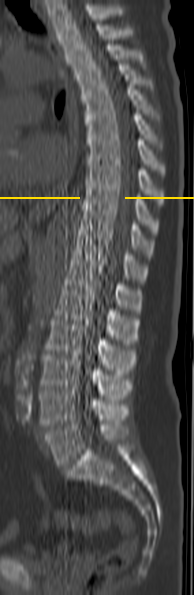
Sagittal CT along the spine; the yellow line, broken over the vertebra, marks the level of the next picture.
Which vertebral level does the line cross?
The line crosses the T9 vertebral body.
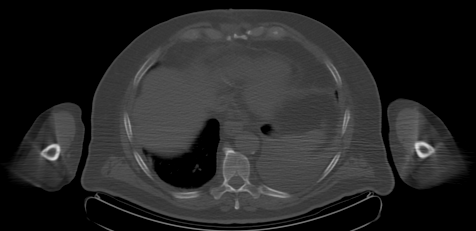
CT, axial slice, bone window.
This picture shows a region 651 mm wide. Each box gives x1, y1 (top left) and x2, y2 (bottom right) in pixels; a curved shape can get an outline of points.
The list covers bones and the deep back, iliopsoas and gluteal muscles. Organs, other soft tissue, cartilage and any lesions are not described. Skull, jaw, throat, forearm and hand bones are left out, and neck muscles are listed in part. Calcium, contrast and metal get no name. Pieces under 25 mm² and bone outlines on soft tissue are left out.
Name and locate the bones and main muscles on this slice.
Part of T8: x1=235 y1=199 x2=238 y2=208. The T9 vertebra is at x1=211 y1=150 x2=259 y2=198. The left 6th rib is at x1=326 y1=62 x2=341 y2=86. Left 7th rib: x1=342 y1=111 x2=348 y2=133. Left 8th rib: x1=318 y1=154 x2=339 y2=182. The left 9th rib is at x1=257 y1=185 x2=288 y2=197. The right 6th rib is at outline 149,59 149,61 152,63 151,65 141,76 137,85 134,85 133,83 136,74. Right 7th rib: x1=124 y1=114 x2=132 y2=140. Right 8th rib at x1=134 y1=153 x2=152 y2=179. Right 9th rib at x1=174 y1=192 x2=200 y2=197. Left humerus at x1=413 y1=141 x2=434 y2=157. The right humerus is at x1=40 y1=144 x2=60 y2=160. The left deep back muscles are at x1=240 y1=194 x2=274 y2=208. The right deep back muscles are at x1=197 y1=194 x2=233 y2=208.